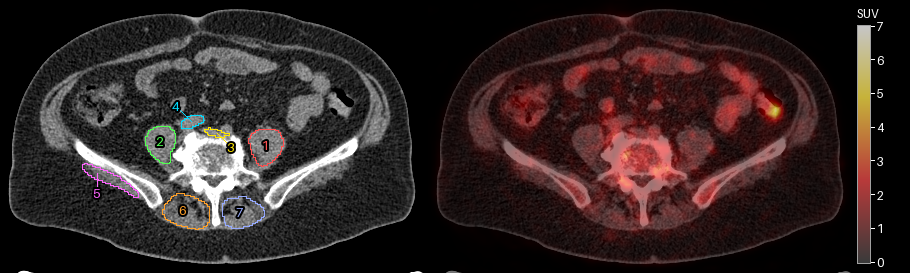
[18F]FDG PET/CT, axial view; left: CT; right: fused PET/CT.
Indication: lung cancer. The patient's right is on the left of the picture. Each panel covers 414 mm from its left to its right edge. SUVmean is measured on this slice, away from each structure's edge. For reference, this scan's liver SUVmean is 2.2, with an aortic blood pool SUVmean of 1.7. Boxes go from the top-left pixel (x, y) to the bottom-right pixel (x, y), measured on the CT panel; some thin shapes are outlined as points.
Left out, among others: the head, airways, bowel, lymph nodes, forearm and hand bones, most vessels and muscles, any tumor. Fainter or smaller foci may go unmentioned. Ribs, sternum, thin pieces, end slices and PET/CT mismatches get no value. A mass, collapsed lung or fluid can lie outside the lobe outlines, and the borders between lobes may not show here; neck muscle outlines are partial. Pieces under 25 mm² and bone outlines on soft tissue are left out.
Lower abdomen, at the iliac crests.
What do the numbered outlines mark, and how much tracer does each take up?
1: left psoas, SUVmean 1.0
2: right psoas, SUVmean 0.9
3: left common iliac vein
4: right iliac artery
5: right gluteus medius, SUVmean 0.8
6: right deep back muscles, SUVmean 0.8
7: left deep back muscles, SUVmean 0.8
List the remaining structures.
Left common iliac artery: (221, 124) to (232, 132)
Right common iliac vein: (181, 129) to (190, 135)
Left gluteus medius: outline (341, 161) (349, 161) (351, 168) (340, 179) (297, 197) (288, 195) (307, 176); SUVmean 0.6
Left ilium: outline (353, 136) (357, 136) (354, 152) (305, 175) (284, 195) (277, 208) (271, 208) (265, 202) (273, 184) (334, 152); SUVmean 1.5
Right ilium: outline (74, 140) (81, 141) (105, 160) (154, 184) (161, 196) (160, 205) (151, 208) (144, 196) (117, 172) (82, 157); SUVmean 1.4
Vertebra: (170, 133) to (258, 225); SUVmean 2.2
There is increased uptake outside the named organs at (343, 106) to (351, 115) (peak SUV 5.6 in this picture).